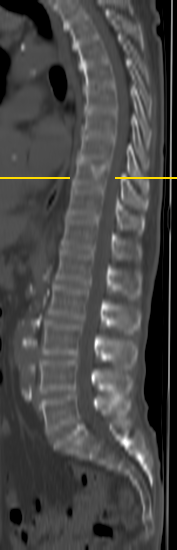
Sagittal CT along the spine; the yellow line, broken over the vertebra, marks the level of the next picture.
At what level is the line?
Level: T10.
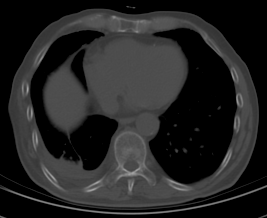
CT, axial slice, bone window.
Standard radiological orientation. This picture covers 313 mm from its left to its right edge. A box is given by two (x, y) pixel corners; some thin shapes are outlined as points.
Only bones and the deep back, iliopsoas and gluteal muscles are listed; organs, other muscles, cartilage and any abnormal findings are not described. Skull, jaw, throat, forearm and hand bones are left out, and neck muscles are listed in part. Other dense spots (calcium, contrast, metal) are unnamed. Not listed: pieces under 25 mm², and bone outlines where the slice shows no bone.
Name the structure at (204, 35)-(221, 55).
Left 5th rib.
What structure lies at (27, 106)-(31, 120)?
Right 7th rib.
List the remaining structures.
Left 8th rib: (234, 116)-(239, 132)
Left 6th rib: (231, 68)-(238, 83)
Right 10th rib: (82, 180)-(102, 191)
Right 5th rib: (34, 46)-(46, 66)
Right deep back muscles: (97, 182)-(126, 197)
Left deep back muscles: (134, 180)-(171, 197)
Left 10th rib: (164, 178)-(191, 190)
T10 vertebra: (108, 132)-(155, 185)
Sternum: (115, 18)-(141, 32)
Right 9th rib: (42, 166)-(64, 191)
Left 7th rib: (236, 94)-(242, 107)
Right 8th rib: (32, 131)-(37, 150)
Part of T9: (128, 179)-(133, 191)
Right 6th rib: (22, 83)-(27, 96)
Left 9th rib: (217, 149)-(231, 174)